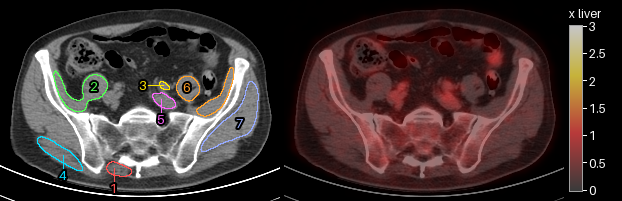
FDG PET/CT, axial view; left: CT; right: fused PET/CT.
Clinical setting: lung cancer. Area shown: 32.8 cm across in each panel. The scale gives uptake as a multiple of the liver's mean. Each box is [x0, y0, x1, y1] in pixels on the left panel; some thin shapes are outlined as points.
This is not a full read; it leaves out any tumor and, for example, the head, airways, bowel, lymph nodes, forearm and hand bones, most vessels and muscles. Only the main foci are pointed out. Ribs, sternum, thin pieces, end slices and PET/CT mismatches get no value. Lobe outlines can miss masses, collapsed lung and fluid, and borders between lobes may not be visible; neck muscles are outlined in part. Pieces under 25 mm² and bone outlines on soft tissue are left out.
Pelvic level.
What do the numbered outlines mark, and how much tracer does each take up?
1: right deep back muscles, mean uptake 0.3 times the liver's
2: right iliopsoas, mean uptake 0.3 times the liver's
3: left iliac artery
4: right gluteus maximus, mean uptake 0.3 times the liver's
5: left iliac vein
6: left psoas and iliacus, mean uptake 0.3 times the liver's
7: left gluteus medius, mean uptake 0.3 times the liver's
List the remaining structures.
Right iliac artery: [113, 83, 120, 90]
Right iliac vein: [103, 91, 117, 103]
Left deep back muscles: [147, 165, 169, 176]
Left gluteus maximus: [196, 146, 234, 169]; mean uptake 0.2 times the liver's
Right gluteus medius: outline 28,78 47,108 74,133 78,142 76,148 34,129 28,123 22,104 22,88; mean uptake 0.3 times the liver's
Right gluteus minimus: outline 36,66 40,71 44,89 52,107 44,102 36,86 34,79 34,68
Left ilium: outline 238,58 244,59 248,66 234,104 206,132 200,141 193,164 183,172 176,171 173,161 193,117 208,119 221,109 232,87 235,61; mean uptake 0.5 times the liver's
Right ilium: outline 42,50 47,51 50,72 62,103 75,113 89,115 90,130 98,143 103,160 98,172 91,170 82,161 81,144 73,126 47,96 42,69 35,56; mean uptake 0.6 times the liver's
Sacrum: [90, 107, 191, 158] and outline 127,155 136,162 142,161 147,156 157,156 158,162 154,165 142,166 137,176 137,169 134,165 119,162 122,156; mean uptake 0.5 times the liver's